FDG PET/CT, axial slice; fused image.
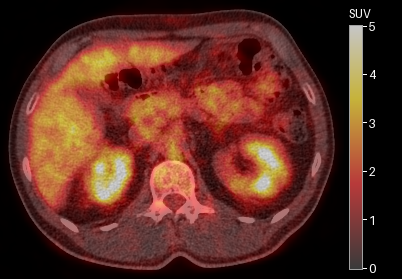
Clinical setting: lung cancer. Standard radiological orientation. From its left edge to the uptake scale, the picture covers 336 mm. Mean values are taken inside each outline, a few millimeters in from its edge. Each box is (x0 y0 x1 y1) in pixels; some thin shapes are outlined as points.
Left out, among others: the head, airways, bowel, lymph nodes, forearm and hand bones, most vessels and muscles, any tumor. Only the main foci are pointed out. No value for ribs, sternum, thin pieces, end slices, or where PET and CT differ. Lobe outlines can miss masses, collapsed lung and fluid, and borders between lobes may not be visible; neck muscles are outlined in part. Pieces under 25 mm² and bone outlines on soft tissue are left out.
Abdominal level.
The gallbladder is at (69 78 110 106), SUVmean about 1.8, below the liver. The left kidney is at (212 133 288 197), SUVmean about 3.3, above the liver. The right kidney is at (83 147 133 205), SUVmean about 4.0, above the liver. The liver is at outline 192,39 197,41 193,49 154,66 129,63 97,81 85,77 72,77 68,81 78,95 99,107 104,118 104,135 99,149 73,173 62,205 49,205 32,174 28,149 32,115 51,79 84,47 95,42 184,42, SUVmean about 2.7. The pancreas is at (138 93 194 124), SUVmean about 2.4, similar to the liver. Stomach: (220 49 228 58). The aorta is at (160 133 185 157), SUVmean about 2.4, similar to the liver. Inferior vena cava, (129 122 157 144), SUVmean about 2.3, similar to the liver. The portal and splenic vein is at (191 113 204 121). The left deep back muscles are at (183 213 262 252), SUVmean about 0.7. Right deep back muscles, (86 219 173 254), SUVmean about 0.6. The left psoas is at (200 182 205 191). Right psoas at (138 187 147 203). Vertebra (137 161 213 221): SUVmean about 2.2. Right ribs at (28 93 37 112) and (23 156 30 178) and (60 218 77 231) and (100 224 116 229). Left ribs at (303 84 314 101) and (312 152 319 174) and (272 209 288 221) and (238 216 254 221).
On PET there is increased uptake at (256 175 269 190) and (258 148 278 167), in or next to the left kidney (highest among them: peak over SUV 5, where the scale ends). Increased uptake in or close to the right kidney lies at (96 164 103 173) and (97 159 126 199); brightest of these: peak over SUV 5, where the scale ends.